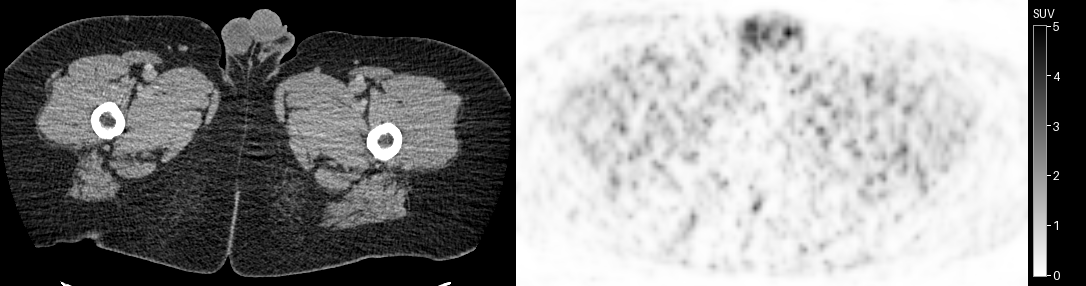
PET/CT with FDG, axial view; left: CT; right: PET, darker meaning more uptake.
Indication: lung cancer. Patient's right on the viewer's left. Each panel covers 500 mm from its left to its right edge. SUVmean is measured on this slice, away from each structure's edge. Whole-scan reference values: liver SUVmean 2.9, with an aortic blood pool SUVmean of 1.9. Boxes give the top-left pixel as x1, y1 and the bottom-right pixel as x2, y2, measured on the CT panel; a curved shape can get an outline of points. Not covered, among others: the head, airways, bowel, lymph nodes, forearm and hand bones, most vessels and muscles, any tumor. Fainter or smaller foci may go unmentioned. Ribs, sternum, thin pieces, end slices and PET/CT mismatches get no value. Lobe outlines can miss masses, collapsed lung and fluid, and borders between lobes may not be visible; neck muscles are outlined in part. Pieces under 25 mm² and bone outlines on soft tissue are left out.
Level of the upper thighs, below the pelvic bones.
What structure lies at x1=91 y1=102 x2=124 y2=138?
Right femur, SUVmean about 1.1.
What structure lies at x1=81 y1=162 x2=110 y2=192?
Right gluteus maximus, SUVmean about 1.0.
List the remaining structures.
Left gluteus maximus: x1=338 y1=176 x2=400 y2=222; SUVmean about 0.5
Left femur: x1=367 y1=123 x2=401 y2=160; SUVmean about 1.1